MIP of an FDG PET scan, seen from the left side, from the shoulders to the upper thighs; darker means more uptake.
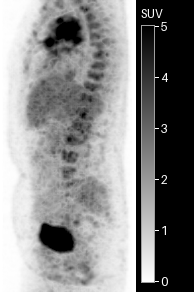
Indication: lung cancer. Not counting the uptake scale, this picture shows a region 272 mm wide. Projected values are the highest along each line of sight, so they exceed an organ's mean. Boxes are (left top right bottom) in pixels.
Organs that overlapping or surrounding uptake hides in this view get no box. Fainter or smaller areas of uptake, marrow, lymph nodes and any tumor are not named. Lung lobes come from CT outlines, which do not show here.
The liver is at (25 71 105 135), projected value about SUV 2.7. Urinary bladder, (37 222 76 253), peak above SUV 5, the top of the scale. Kidney region, (57 104 96 156), peak above SUV 5, the top of the scale.
Increased uptake at the level of the chest covers (41 15 84 57) (peak above SUV 5, the top of the scale).